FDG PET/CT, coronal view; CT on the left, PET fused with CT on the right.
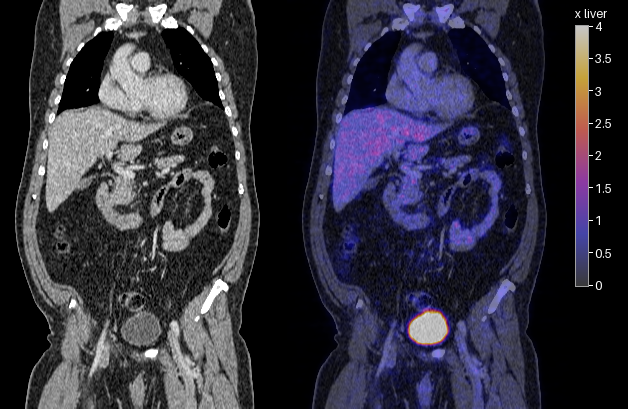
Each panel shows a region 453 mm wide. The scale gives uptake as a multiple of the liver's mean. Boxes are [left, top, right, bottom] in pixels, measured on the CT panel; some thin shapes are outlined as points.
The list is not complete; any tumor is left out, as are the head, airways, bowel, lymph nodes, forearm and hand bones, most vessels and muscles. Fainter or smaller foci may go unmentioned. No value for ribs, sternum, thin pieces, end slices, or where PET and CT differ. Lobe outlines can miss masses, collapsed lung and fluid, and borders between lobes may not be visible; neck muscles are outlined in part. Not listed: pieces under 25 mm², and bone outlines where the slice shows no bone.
The plane lies in the middle of the trunk.
| Structure | Location | Uptake |
|---|---|---|
| urinary bladder | [121, 311, 159, 344] | peak above 4 times the liver's mean, the top of the scale |
| gallbladder | [77, 178, 89, 188] | - |
| liver | [45, 107, 164, 211] | mean uptake on this slice 1.0 times the whole liver's mean |
| right middle lobe | [57, 73, 99, 112] | mean uptake 0.2 times the liver's |
| left upper lobe | [162, 28, 221, 106] | mean uptake 0.2 times the liver's |
| right upper lobe | [68, 32, 112, 74] | mean uptake 0.1 times the liver's |
| pancreas | [112, 174, 134, 203] and [154, 154, 183, 168] | mean uptake 0.7 times the liver's |
| stomach | [170, 128, 192, 145] | mean uptake 0.6 times the liver's |
| myocardium | outline 161,71 173,73 179,77 183,81 187,94 183,110 166,119 156,119 143,112 137,100 141,99 149,109 156,113 167,113 179,104 181,92 177,84 169,78 163,78 151,83 145,82 149,75 160,73 | mean uptake 0.4 times the liver's |
| right atrium | [97, 73, 136, 113] | mean uptake 0.6 times the liver's |
| left ventricle | [137, 79, 180, 112] | mean uptake 0.5 times the liver's |
| aorta | [110, 45, 141, 91] | mean uptake 0.7 times the liver's |
| left external iliac or femoral artery | [170, 319, 178, 335] | - |
| right external iliac or femoral artery | [96, 323, 106, 357] | - |
| left external iliac or femoral vein | [168, 328, 181, 357] | mean uptake 0.6 times the liver's |
| right femoral vein | [101, 343, 109, 361] | - |
| portal and splenic vein | [110, 163, 134, 177] and [106, 150, 112, 160] and [161, 167, 169, 173] | - |
| pulmonary artery | [130, 53, 148, 72] | mean uptake 0.6 times the liver's |
| left gluteus medius | [221, 311, 225, 322] | - |
| left gluteus minimus | [209, 300, 220, 322] | mean uptake 0.3 times the liver's |
| left iliopsoas | [181, 283, 208, 357] | mean uptake 0.3 times the liver's |
| right iliopsoas | [79, 311, 89, 339] | - |
| left ilium | outline 217,280 226,283 228,288 226,290 220,290 212,298 208,309 205,312 200,312 206,305 210,291 and [196, 317, 198, 320] | mean uptake 0.7 times the liver's |
| left pubic bone near the pubic tubercle | [145, 349, 156, 355] | - |
| right ilium | [69, 298, 75, 307] | - |
| left clavicle | [149, 4, 165, 22] | mean uptake 0.8 times the liver's |
| right clavicle | [116, 4, 131, 20] | mean uptake 0.8 times the liver's |
| right ribs | [106, 19, 113, 29] and [95, 28, 100, 35] and [77, 43, 83, 50] and [66, 58, 72, 65] and [60, 75, 64, 83] and [55, 96, 59, 104] and [49, 114, 54, 123] and [43, 139, 47, 147] and [39, 165, 44, 173] | - |
| left ribs | [163, 17, 176, 27] and [187, 26, 192, 33] and [201, 45, 207, 52] and [212, 58, 216, 65] and [215, 73, 219, 80] and [218, 90, 223, 98] and [224, 107, 230, 115] and [232, 128, 236, 134] and [235, 150, 239, 158] and [239, 184, 242, 192] | - |